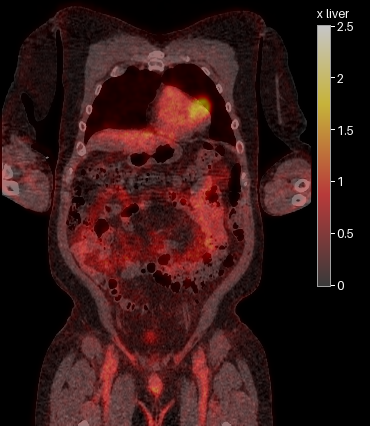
[18F]FDG PET/CT, coronal slice; PET fused with CT.
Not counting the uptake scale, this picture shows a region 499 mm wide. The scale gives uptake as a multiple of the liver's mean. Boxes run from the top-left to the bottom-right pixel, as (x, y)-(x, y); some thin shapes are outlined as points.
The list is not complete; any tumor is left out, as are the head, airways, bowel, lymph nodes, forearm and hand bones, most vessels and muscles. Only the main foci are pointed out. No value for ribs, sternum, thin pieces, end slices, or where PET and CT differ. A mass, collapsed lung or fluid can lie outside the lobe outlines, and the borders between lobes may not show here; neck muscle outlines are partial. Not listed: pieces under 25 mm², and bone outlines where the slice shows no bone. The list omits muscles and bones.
The plane lies in the front part of the trunk.
Structures:
- Liver: (85, 129)-(169, 154); mean uptake on this slice 0.6 times the whole liver's mean
- Middle lobe of the right lung: (84, 92)-(153, 141); about 0.2 x liver
- Upper lobe of the left lung: outline (182, 64) (196, 66) (215, 86) (228, 113) (235, 144) (210, 138) (213, 119) (208, 108) (187, 91) (161, 81) (161, 78) (168, 70); about 0.3 x liver
- Upper lobe of the right lung: (100, 66)-(160, 97); about 0.2 x liver
- Stomach with its contents: (126, 142)-(182, 169); about 0.2 x liver
- Heart muscle: (185, 104)-(210, 132)
- Left ventricle: (193, 110)-(205, 126)
- Right ventricle: (155, 86)-(193, 138); about 0.9 x liver
- Left external iliac or femoral artery: (197, 345)-(204, 368)
- Right femoral artery: (105, 345)-(112, 368)
- Left femoral vein: (192, 353)-(198, 365)
- Right femoral vein: (110, 356)-(117, 368)